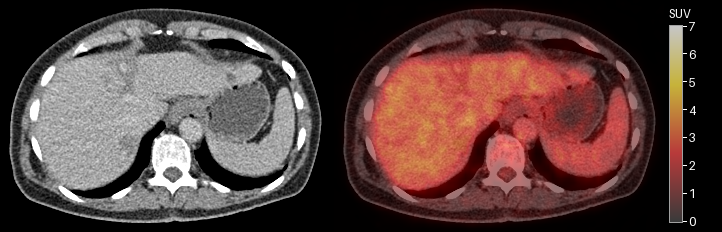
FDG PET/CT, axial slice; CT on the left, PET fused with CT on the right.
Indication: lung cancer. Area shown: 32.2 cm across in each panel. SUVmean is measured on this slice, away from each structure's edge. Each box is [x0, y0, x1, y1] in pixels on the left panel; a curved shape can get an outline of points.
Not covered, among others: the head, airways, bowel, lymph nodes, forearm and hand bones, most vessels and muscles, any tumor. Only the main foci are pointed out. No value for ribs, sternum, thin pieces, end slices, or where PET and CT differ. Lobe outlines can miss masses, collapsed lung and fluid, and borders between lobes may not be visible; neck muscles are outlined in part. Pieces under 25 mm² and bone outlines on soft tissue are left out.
Lower chest and upper abdomen.
Outlined structures:
Liver: [36, 51, 261, 189]; mean SUV 3.0
Lower lobe of the left lung: outline 204,142 210,158 225,171 250,179 276,176 269,183 252,189 231,189 200,167 196,150; mean SUV 0.8, well below the liver
Lower lobe of the right lung: outline 160,122 164,126 150,142 149,159 135,180 110,195 85,195 85,191 106,187 126,174 139,155 142,139
Upper lobe of the left lung: [213, 40, 250, 50]
Spleen: [208, 87, 295, 175]; mean SUV 2.2, below the liver
Stomach with its contents: [194, 79, 270, 143]; mean SUV 1.6, below the liver
Aorta: [179, 117, 203, 141]; mean SUV 2.4, below the liver
IVC: [144, 107, 164, 126]; mean SUV 2.7, similar to the liver
Left paraspinal muscles: [176, 188, 226, 207]; mean SUV 0.9
Right paraspinal muscles: [122, 187, 169, 207]; mean SUV 1.0
Vertebra: [150, 134, 195, 192]; mean SUV 2.1
Right ribs: [42, 67, 53, 83] and [31, 99, 38, 118] and [31, 137, 41, 158] and [59, 187, 79, 200] and [111, 188, 129, 198]
Left ribs: [245, 37, 263, 50] and [282, 60, 293, 76] and [294, 93, 301, 107] and [299, 128, 304, 147] and [262, 176, 283, 190] and [212, 183, 229, 192]